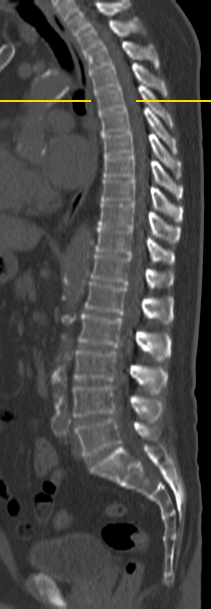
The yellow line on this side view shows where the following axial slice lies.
Level: T5.
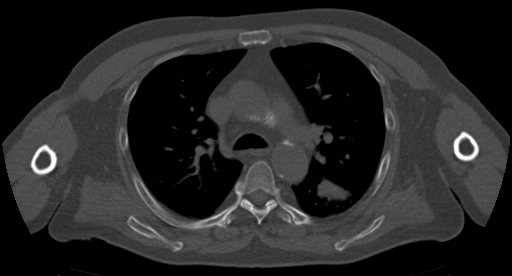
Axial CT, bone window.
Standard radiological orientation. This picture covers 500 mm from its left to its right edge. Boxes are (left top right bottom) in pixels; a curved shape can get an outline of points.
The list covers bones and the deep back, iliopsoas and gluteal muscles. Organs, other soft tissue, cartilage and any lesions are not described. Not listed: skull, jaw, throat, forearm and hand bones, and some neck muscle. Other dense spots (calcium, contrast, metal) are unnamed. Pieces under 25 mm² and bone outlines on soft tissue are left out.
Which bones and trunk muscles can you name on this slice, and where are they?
T5 vertebra: (243 161 275 194) and (241 201 276 223). The part of T6 is at (280 213 290 222) and (223 216 232 226) and (266 199 274 205). Left 3rd rib at (326 39 351 51). Left 4th rib at (371 66 384 83). The left 5th rib is at (386 109 394 131). Left 6th rib at outline 278,193 285,203 307,215 311,223 295,223 292,216 279,202 and (371 153 390 195). Right 3rd rib: (154 52 183 65). Right 4th rib at (124 82 136 103). The right 5th rib is at (120 129 126 154). Right 6th rib at outline 134,176 164,212 186,223 210,218 233,204 239,182 242,194 221,226 184,228 171,225 147,206 137,191. The sternum is at (239 30 270 45). The left humerus is at (453 131 478 161). Right humerus: (30 144 57 175). Left scapula at outline 380,216 383,216 383,219 373,231 350,242 340,250 335,247 337,242 358,234. The right scapula is at outline 130,215 165,239 171,242 178,241 182,246 176,250 157,238 139,233 128,224. Left deep back muscles at (264 215 300 240). Right deep back muscles: (218 213 253 240).